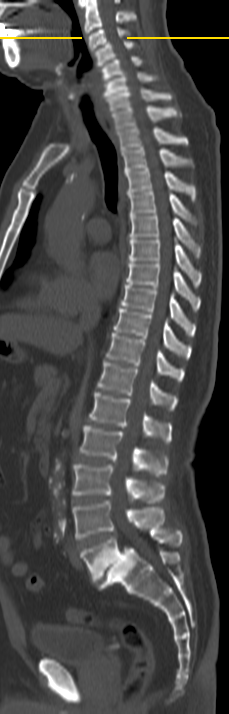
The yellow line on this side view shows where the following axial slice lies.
The line runs through the body of C3.
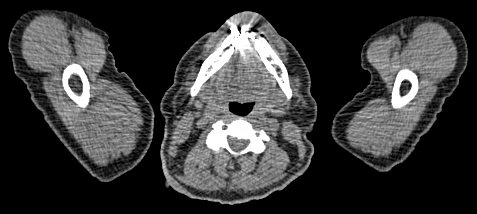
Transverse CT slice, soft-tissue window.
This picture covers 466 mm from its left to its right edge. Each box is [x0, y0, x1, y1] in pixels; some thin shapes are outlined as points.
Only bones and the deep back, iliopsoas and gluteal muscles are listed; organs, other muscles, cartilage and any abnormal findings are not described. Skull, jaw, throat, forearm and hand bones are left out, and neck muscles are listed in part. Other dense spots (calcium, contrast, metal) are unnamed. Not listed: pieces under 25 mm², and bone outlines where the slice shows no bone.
| Structure | Location |
|---|---|
| C3 | [207, 121, 268, 154] |
| left humerus | [392, 68, 417, 109] |
| right humerus | [63, 63, 89, 108] |